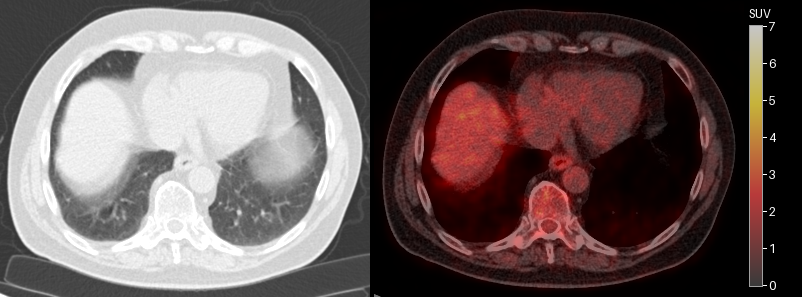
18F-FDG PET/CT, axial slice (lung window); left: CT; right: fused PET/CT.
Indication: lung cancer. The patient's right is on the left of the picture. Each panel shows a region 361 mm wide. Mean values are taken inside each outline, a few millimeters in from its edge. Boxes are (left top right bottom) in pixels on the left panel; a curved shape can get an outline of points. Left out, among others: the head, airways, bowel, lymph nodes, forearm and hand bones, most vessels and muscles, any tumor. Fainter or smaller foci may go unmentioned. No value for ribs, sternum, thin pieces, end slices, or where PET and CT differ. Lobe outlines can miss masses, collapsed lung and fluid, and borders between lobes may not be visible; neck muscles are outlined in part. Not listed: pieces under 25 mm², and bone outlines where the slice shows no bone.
Level of the lung bases and upper abdomen.
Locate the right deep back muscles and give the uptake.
At (122 244 170 265); SUVmean 0.9.
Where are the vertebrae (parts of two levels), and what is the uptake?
At (144 181 206 249) and (171 243 178 262); SUVmean 2.1.
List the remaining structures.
Aorta: (188 166 215 192); SUVmean 1.5, below the liver
Left lower lobe: (208 119 326 246); SUVmean 0.4, well below the liver
Myocardium: (204 75 269 148); SUVmean 1.2, below the liver
Right lower lobe: outline 67,87 75,91 59,127 55,166 71,187 90,193 112,183 131,150 173,153 172,168 153,179 146,214 139,228 126,239 102,242 87,239 63,220 51,186 48,164 51,126; SUVmean 0.6, well below the liver
Left upper lobe: (288 63 323 120); SUVmean 0.2, well below the liver
Left deep back muscles: (182 246 230 268); SUVmean 0.9
Right ribs: outline 77,61 79,61 78,68 59,96 58,102 54,102 57,87 63,75 and (42 130 49 163) and (43 183 56 214) and outline 151,217 154,220 154,225 141,244 122,250 114,249 117,244 142,232 and (65 232 98 254)
Inferior vena cava: (150 129 181 149)
Liver: (59 83 129 180); SUVmean 2.4
Left ventricle: (236 84 263 120)
Right middle lobe: (68 50 143 88); SUVmean 0.3, well below the liver
Right ventricle: (173 69 249 118); SUVmean 1.4, below the liver
Right atrium: (142 87 190 135); SUVmean 1.5, below the liver
Left ribs: (299 64 316 89) and (325 118 333 148) and (316 172 327 200) and outline 198,217 214,236 241,252 233,254 208,243 204,232 195,223 and (260 223 304 252)